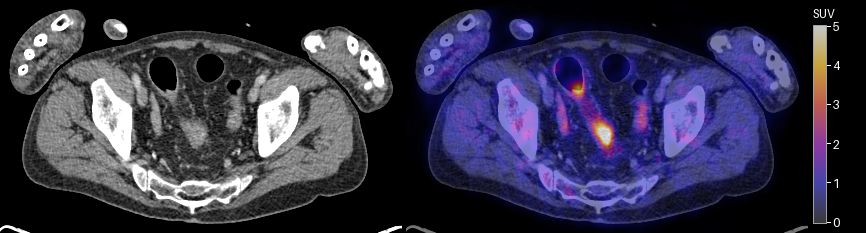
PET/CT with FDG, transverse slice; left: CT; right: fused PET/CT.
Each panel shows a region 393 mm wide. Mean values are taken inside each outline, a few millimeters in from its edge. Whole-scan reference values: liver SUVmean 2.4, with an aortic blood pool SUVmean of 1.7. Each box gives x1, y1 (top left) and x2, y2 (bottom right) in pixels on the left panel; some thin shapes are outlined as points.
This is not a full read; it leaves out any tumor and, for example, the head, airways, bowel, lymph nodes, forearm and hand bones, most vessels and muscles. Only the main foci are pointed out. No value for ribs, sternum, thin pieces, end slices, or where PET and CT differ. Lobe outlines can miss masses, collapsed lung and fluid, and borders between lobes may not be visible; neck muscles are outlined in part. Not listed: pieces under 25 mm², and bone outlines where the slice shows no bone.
The slice passes through the pelvis.
Left external iliac or femoral artery at x1=256 y1=74 x2=266 y2=84. The right external iliac artery is at x1=133 y1=73 x2=140 y2=87. Left external iliac or femoral vein: x1=248 y1=83 x2=258 y2=101. The right iliac vein is at x1=136 y1=86 x2=147 y2=105. Left gluteus maximus, outline 325,160 337,160 329,175 288,182 250,201 238,201 273,169, mean SUV 0.7. Right gluteus maximus outline 50,154 103,166 146,193 150,204 100,182 61,172 51,164: mean SUV 0.7. Left gluteus medius x1=274 y1=102 x2=349 y2=165: mean SUV 0.9. Right gluteus medius, x1=39 y1=94 x2=113 y2=164, mean SUV 1.0. Left gluteus minimus outline 316,96 326,97 317,125 294,145 282,148 301,125 311,99: mean SUV 0.9. The right gluteus minimus is at outline 70,88 80,93 87,116 106,137 107,145 91,138 74,121 67,102, mean SUV 0.9. Left iliopsoas muscle, x1=261 y1=68 x2=317 y2=99, mean SUV 0.9. The right iliopsoas muscle is at x1=77 y1=60 x2=132 y2=101, mean SUV 0.7. Left iliac bone x1=258 y1=86 x2=298 y2=156 and x1=242 y1=176 x2=250 y2=187: mean SUV 1.1. The right iliac bone is at x1=91 y1=79 x2=130 y2=158 and x1=131 y1=163 x2=146 y2=185, mean SUV 1.4. Sacrum x1=148 y1=171 x2=241 y2=212: mean SUV 1.0.
There is also increased uptake at x1=191 y1=125 x2=204 y2=144 (peak above the display maximum of SUV 5), outside the named organs. Uptake is also increased at x1=170 y1=86 x2=174 y2=92 (SUV up to 4.7 here).